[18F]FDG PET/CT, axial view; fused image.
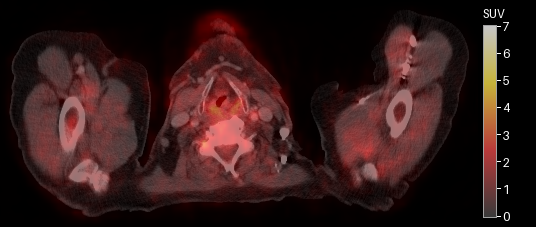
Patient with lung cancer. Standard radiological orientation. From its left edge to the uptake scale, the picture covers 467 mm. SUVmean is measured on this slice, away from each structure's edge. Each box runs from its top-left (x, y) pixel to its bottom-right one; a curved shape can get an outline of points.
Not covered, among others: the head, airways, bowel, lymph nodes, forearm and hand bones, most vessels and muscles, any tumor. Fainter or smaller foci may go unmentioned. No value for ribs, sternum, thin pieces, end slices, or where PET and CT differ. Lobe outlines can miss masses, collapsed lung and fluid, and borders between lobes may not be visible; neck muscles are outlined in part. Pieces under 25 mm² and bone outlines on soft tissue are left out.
Level of the middle cervical spine.
On this slice:
- Left paraspinal muscles (part): (238, 155) to (259, 177); mean SUV 1.1
- Right paraspinal muscles (part): (192, 161) to (219, 181); mean SUV 1.1
- Right clavicle: (93, 170) to (108, 190)
- Left humerus: (386, 89) to (411, 138); mean SUV 1.1
- Right humerus: (59, 96) to (84, 153); mean SUV 1.4
- Left scapula: (364, 164) to (376, 179)
- Right scapula: (70, 159) to (96, 182); mean SUV 1.0
- Cervical vertebrae (parts of two levels): (215, 117) to (237, 125) and outline (237, 118) (243, 123) (239, 136) (244, 140) (254, 136) (251, 150) (241, 153) (232, 165) (235, 176) (226, 171) (223, 163) (212, 154) (201, 154) (201, 145) (195, 141) (206, 143) (210, 126) (231, 125); mean SUV 2.2
There is a focus of increased uptake in the middle of the neck, near the midline, in front of the spine (SUV up to 3.5 here), at (209, 105) to (223, 116). A focus of increased uptake lies in the middle of the neck, near the midline, in front of the spine, at (230, 101) to (241, 114); SUV up to 3.3 here.